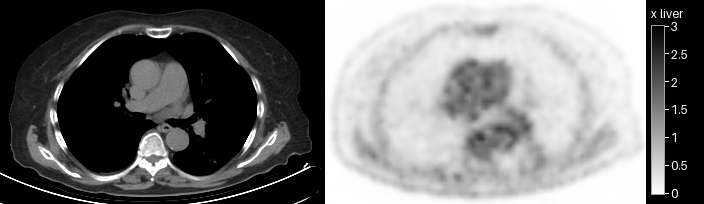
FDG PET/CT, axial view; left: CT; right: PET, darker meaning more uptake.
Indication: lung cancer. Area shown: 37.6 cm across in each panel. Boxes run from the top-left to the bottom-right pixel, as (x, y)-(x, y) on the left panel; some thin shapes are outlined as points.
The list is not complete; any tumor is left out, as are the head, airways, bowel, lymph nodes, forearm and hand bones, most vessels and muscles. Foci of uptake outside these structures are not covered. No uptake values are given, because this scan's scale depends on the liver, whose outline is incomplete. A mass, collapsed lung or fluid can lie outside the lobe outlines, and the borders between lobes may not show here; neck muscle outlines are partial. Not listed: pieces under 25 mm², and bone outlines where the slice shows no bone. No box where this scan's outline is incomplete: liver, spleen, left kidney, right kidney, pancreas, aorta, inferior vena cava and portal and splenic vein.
Chest.
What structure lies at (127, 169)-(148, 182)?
Right paraspinal muscles.
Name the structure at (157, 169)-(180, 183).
Left paraspinal muscles.
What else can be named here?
Right scapula: (40, 148)-(78, 176)
Left scapula: (238, 133)-(275, 166)
Lower lobe of the left lung: (175, 135)-(230, 174)
Upper lobe of the left lung: (165, 34)-(256, 157)
Upper lobe of the right lung: (58, 35)-(162, 123)
Lower lobe of the right lung: (60, 120)-(153, 171)
Pulmonary artery: (132, 62)-(185, 111) and (196, 123)-(204, 133)
Vertebrae (parts of two levels): (140, 133)-(165, 156) and (141, 160)-(150, 165) and (156, 160)-(164, 165) and (139, 163)-(165, 175)
Sternum: (147, 28)-(171, 37)
Right ribs: (79, 42)-(101, 65) and (55, 84)-(61, 100) and (51, 111)-(56, 124) and (56, 133)-(66, 150) and (131, 153)-(140, 167) and (97, 173)-(123, 180)
Left ribs: (223, 45)-(237, 62) and (253, 78)-(259, 92) and (257, 103)-(263, 117) and (243, 130)-(254, 153)